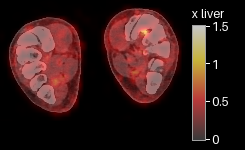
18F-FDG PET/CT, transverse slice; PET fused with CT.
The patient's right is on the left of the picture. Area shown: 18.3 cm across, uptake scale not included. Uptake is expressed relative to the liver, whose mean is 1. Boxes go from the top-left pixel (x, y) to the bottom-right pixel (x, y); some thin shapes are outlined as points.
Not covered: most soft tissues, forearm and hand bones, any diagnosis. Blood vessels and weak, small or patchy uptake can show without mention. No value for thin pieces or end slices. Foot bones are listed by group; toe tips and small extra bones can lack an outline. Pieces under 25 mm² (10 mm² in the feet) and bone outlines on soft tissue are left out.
The slice passes through the ankles or feet.
| Structure | Location | Uptake |
|---|---|---|
| left tarsal and metatarsal bones | (126, 14) to (169, 93) | mean uptake 0.2 times the liver's |
| right tarsal and metatarsal bones | (17, 28) to (54, 103) | mean uptake 0.2 times the liver's |